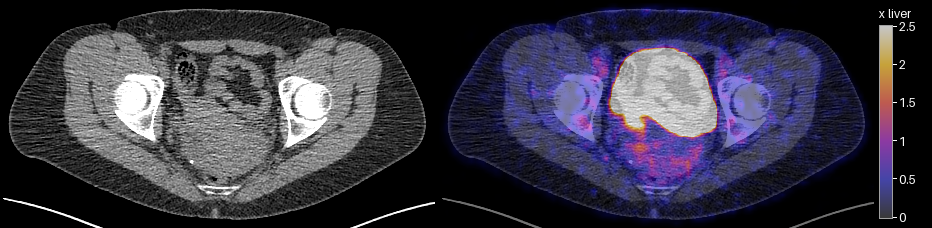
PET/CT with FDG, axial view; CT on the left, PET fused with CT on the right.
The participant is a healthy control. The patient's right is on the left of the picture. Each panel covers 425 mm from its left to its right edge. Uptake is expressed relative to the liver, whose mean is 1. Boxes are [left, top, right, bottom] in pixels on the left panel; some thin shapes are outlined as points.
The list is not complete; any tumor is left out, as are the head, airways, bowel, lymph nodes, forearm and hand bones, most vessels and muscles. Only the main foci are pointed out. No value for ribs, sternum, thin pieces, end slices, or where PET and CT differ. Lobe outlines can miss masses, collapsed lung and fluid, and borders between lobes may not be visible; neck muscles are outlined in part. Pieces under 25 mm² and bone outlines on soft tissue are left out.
Pelvic level.
Left external iliac or femoral artery at [286, 59, 293, 66]. The right external iliac or femoral artery is at [152, 56, 161, 65]. Left external iliac or femoral vein at [275, 62, 287, 77]. The right external iliac or femoral vein is at [160, 62, 168, 77]. Left gluteus maximus, outline 368,109 371,109 370,126 347,152 267,194 243,195 243,190 257,176 335,135, mean uptake 0.2 times the liver's. The right gluteus maximus is at outline 71,106 89,121 178,170 193,186 193,197 175,194 78,140 69,128 68,110, mean uptake 0.2 times the liver's. Left gluteus medius [346, 59, 376, 123]: mean uptake 0.2 times the liver's. Right gluteus medius, [65, 46, 94, 120], mean uptake 0.2 times the liver's. The left gluteus minimus is at [331, 62, 350, 121], mean uptake 0.2 times the liver's. Right gluteus minimus, [92, 75, 116, 120], mean uptake 0.3 times the liver's. Left iliopsoas, [289, 47, 325, 75], mean uptake 0.2 times the liver's. Right iliopsoas [120, 43, 156, 74]: mean uptake 0.2 times the liver's. Left hip bone around the acetabulum [279, 76, 327, 146]: mean uptake 0.5 times the liver's. Right hip bone around the acetabulum [117, 73, 162, 140]: mean uptake 0.6 times the liver's. Coccyx or lowest sacrum at [203, 186, 236, 194]. The left femur is at [294, 81, 331, 119], mean uptake 0.3 times the liver's. Right femur, [113, 81, 147, 113], mean uptake 0.3 times the liver's.
Further areas of uptake in the abdomen or pelvis: [171, 48, 277, 136]; peak above 2.5 times the liver's mean, the top of the scale.